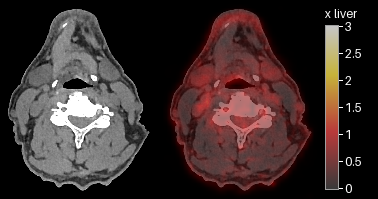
18F-FDG PET/CT, transverse slice; CT on the left, PET fused with CT on the right.
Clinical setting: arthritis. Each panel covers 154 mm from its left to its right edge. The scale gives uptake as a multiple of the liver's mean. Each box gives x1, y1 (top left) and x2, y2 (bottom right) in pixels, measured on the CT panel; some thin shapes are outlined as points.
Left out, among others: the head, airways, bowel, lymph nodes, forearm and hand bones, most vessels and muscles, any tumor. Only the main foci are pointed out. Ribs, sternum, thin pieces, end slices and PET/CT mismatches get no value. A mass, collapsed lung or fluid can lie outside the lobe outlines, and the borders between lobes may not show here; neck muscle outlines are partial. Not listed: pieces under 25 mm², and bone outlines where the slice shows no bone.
Level of the middle cervical spine.
The cervical vertebra is at outline 76,93 87,96 92,104 105,106 113,113 106,114 97,108 93,115 69,114 68,122 79,129 99,116 105,120 108,116 108,125 89,129 79,146 76,145 76,133 70,126 56,125 51,120 51,116 57,114 52,109 66,111 65,106 57,103 67,104 69,95, mean uptake 0.6 times the liver's.